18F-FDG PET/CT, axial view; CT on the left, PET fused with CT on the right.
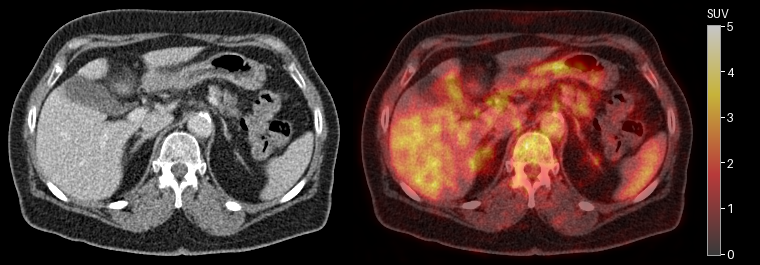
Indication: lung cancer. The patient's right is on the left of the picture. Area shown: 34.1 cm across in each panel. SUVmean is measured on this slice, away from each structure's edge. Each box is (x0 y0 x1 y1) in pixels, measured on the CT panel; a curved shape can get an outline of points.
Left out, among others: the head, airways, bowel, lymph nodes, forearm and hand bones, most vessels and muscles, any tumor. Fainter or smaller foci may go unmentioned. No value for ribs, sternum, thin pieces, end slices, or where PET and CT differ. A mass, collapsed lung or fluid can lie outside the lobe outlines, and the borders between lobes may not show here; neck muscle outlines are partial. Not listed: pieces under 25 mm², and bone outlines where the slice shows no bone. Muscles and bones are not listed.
The slice passes through the abdomen.
Left adrenal gland: (221 118 229 138). The right adrenal gland is at (130 133 154 152). The gallbladder is at (63 75 119 112), SUVmean 1.8. Liver, (37 84 151 200) and (140 47 202 89) and (78 58 108 80) and (115 81 131 94), SUVmean 2.2. The pancreas is at (210 87 240 117) and (178 72 194 86), SUVmean 2.4. The spleen is at (260 132 313 200), SUVmean 2.0. The stomach is at (189 52 265 89) and (157 73 177 85), SUVmean 1.7. Aorta, (187 113 211 137), SUVmean 2.7. Inferior vena cava (141 112 173 134): SUVmean 1.9. Portal and splenic vein: (127 109 145 122) and (209 95 219 106).